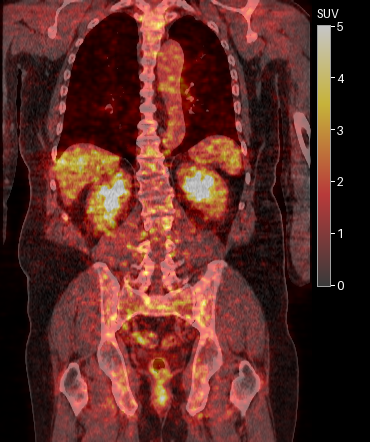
[18F]FDG PET/CT, coronal reformat; PET fused with CT.
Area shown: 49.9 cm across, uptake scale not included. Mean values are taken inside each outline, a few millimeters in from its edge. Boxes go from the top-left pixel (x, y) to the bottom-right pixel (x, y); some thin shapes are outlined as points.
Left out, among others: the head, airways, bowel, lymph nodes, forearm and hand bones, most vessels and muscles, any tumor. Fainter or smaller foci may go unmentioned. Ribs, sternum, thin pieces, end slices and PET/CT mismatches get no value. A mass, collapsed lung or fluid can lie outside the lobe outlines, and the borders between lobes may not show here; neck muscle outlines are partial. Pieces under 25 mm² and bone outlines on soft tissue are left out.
The plane lies in the back part of the trunk.
Structures:
- Left kidney: (176, 163) to (227, 214); SUVmean 4.5
- Right kidney: (85, 169) to (130, 229); SUVmean 4.4
- Liver: (56, 144) to (118, 203); SUVmean 2.9
- Left lower lobe: (172, 71) to (238, 154); SUVmean 0.8
- Right lower lobe: (57, 73) to (139, 166); SUVmean 0.7
- Left upper lobe: (169, 17) to (229, 81); SUVmean 0.6
- Right upper lobe: (68, 13) to (137, 96); SUVmean 0.6
- Spleen: (188, 135) to (241, 173); SUVmean 2.4
- Aorta: (157, 39) to (184, 149); SUVmean 2.0
- Left gluteus medius: (219, 268) to (263, 357); SUVmean 0.8
- Right gluteus medius: (51, 268) to (96, 366); SUVmean 0.8
- Left gluteus minimus: (221, 335) to (232, 355)
- Right gluteus minimus: (87, 341) to (96, 357) and (94, 324) to (98, 334)
- Left psoas: (174, 204) to (193, 248); SUVmean 1.2
- Right psoas: (120, 204) to (139, 246); SUVmean 1.5
- Left ilium, acetabulum and ischium: (185, 258) to (226, 415); SUVmean 1.8
- Right ilium, acetabulum and ischium: (93, 262) to (137, 415); SUVmean 1.7
- Sacrum: (116, 283) to (195, 325); SUVmean 2.2
- Left femur: (230, 360) to (259, 415); SUVmean 0.8
- Right femur: (59, 363) to (87, 415); SUVmean 0.9
- Left humerus: (294, 110) to (310, 160); SUVmean 0.7
- Left scapula: outline (247, 0) (259, 0) (249, 15) (249, 27) (256, 34) (256, 38) (252, 42) (247, 42) (247, 22) (240, 12) (237, 10) (225, 10) (223, 6) (215, 6) (211, 3) (221, 2) (224, 6) (243, 7) (246, 5); SUVmean 1.7
- Right scapula: outline (63, 0) (83, 1) (72, 1) (58, 11) (55, 33) (53, 38) (50, 38) (48, 35) (48, 28) (54, 23) (55, 13) (58, 7) (62, 5); SUVmean 1.3
- Vertebrae (parts of 17 levels): (136, 0) to (180, 16) and (141, 17) to (164, 33) and (143, 32) to (160, 48) and (141, 47) to (158, 61) and (141, 62) to (154, 78) and (141, 77) to (153, 93) and (141, 92) to (154, 108) and (140, 107) to (154, 123) and (136, 124) to (157, 139) and (136, 140) to (161, 156) and (136, 157) to (167, 173) and (136, 172) to (171, 194) and (139, 193) to (174, 214) and (143, 215) to (172, 233) and (136, 240) to (149, 252) and (166, 240) to (174, 250) and (160, 253) to (182, 278) and outline (144, 255) (147, 255) (150, 261) (153, 262) (149, 280) (147, 280) (143, 265) (140, 269) (136, 269) (131, 265) (140, 264) and (124, 270) to (149, 286) and (162, 270) to (187, 286); SUVmean 2.1
- Right ribs: (110, 0) to (129, 10) and (134, 13) to (140, 20) and (87, 19) to (97, 27) and (76, 39) to (81, 46) and (68, 54) to (74, 63) and (63, 71) to (69, 80) and (61, 86) to (67, 96) and (60, 103) to (64, 113) and (56, 124) to (61, 134) and (51, 146) to (55, 160) and (49, 180) to (54, 188) and (62, 214) to (67, 218)
- Left ribs: (179, 0) to (193, 10) and (165, 11) to (175, 20) and (208, 22) to (217, 33) and (221, 41) to (228, 50) and (228, 56) to (234, 65) and (230, 71) to (236, 80) and (232, 84) to (238, 96) and (235, 101) to (239, 113) and (236, 122) to (240, 132) and (241, 142) to (246, 154) and (246, 172) to (249, 183) and (239, 202) to (243, 209)
Increased uptake in or close to the left kidney lies at (183, 170) to (212, 201) and (219, 191) to (221, 194); highest among them: peak above SUV 5, the top of the scale. On PET there is increased uptake at (90, 208) to (93, 211), (96, 180) to (126, 224) and (115, 172) to (121, 177), in or next to the right kidney (brightest of these: peak above SUV 5, the top of the scale).
There is also increased uptake at (159, 395) to (165, 402), (138, 337) to (142, 342) and (158, 386) to (164, 392) (highest among them: peak above SUV 5, the top of the scale), outside the named organs.